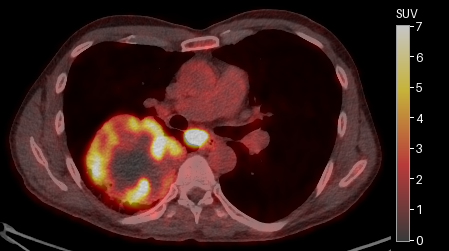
PET/CT with FDG, axial view; fused image.
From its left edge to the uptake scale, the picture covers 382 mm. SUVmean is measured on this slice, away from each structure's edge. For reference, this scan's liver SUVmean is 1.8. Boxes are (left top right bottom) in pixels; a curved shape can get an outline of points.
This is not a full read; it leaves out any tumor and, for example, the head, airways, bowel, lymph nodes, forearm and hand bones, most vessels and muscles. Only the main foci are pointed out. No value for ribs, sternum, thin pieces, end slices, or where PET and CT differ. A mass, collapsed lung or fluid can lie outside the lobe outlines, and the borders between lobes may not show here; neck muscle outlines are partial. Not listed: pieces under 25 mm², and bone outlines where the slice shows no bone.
The slice passes through the chest.
| Structure | Location | Uptake |
|---|---|---|
| lower lobe of the left lung | (221 141 329 222) | mean SUV 0.4, well below the liver |
| lower lobe of the right lung | outline 88,127 98,127 88,135 82,150 84,180 71,155 68,135 and (94 193 133 214) and (170 130 180 134) | - |
| upper lobe of the left lung | (213 30 341 152) | mean SUV 0.3, well below the liver |
| upper lobe of the right lung | (64 43 192 134) | mean SUV 0.3, well below the liver |
| aorta | (179 60 213 94) and (208 144 236 172) | mean SUV 1.6, similar to the liver |
| pulmonary artery | (174 66 245 119) and (249 131 269 149) | mean SUV 1.6, similar to the liver |
| left paraspinal muscles | (201 210 236 232) | mean SUV 0.9 |
| right paraspinal muscles | (160 209 192 229) | mean SUV 0.9 |
| left scapula | (340 160 365 186) | - |
| right scapula | outline 31,138 40,149 51,174 64,184 66,189 62,189 51,178 46,168 36,158 30,145 | - |
| sternum | (182 36 218 50) | - |
| vertebrae (parts of two levels) | (176 156 214 189) and (199 192 212 203) and (178 193 191 203) and (190 206 201 221) and (167 208 173 215) and (217 209 223 215) | - |
| right ribs | (121 36 133 43) and (71 43 89 57) and (56 74 65 93) and (56 112 63 135) and (67 159 81 188) and outline 171,185 177,189 177,194 159,216 144,221 124,221 155,207 169,192 | - |
| left ribs | (299 34 322 48) and (336 68 347 89) and (337 114 345 137) and (315 163 331 196) and outline 217,185 224,197 245,215 262,224 282,224 276,229 265,230 234,218 214,195 213,190 | - |
A focus of increased uptake lies in the chest, near the midline, at (182 127 211 149); peak above the display maximum of SUV 7. Increased uptake in the chest, right of the midline, next to the lower lobe of the right lung covers (84 115 184 209) (peak above the display maximum of SUV 7). Focal uptake in the chest, right of the midline, next to a right rib and the spine, at (158 173 174 198): SUV up to 3.3 here.